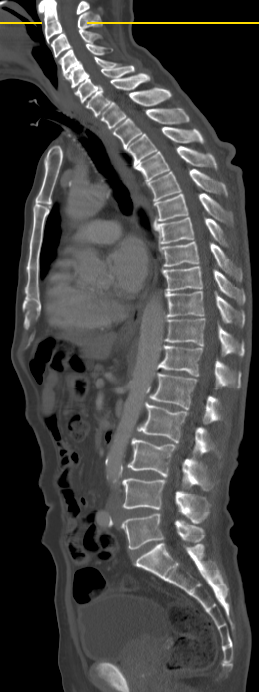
Sagittal CT along the spine; the yellow line, broken over the vertebra, marks the level of the next picture.
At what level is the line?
The line crosses the C2 vertebral body.
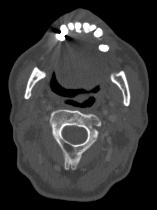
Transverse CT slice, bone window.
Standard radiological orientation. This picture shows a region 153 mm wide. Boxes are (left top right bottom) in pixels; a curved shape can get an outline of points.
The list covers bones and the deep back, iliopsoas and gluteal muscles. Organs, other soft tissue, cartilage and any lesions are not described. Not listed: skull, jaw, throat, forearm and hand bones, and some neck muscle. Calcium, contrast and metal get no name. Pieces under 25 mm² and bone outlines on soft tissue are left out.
Structures:
C2 vertebra: (49 109 101 170)